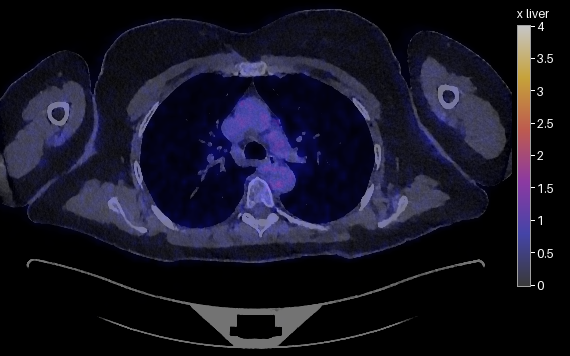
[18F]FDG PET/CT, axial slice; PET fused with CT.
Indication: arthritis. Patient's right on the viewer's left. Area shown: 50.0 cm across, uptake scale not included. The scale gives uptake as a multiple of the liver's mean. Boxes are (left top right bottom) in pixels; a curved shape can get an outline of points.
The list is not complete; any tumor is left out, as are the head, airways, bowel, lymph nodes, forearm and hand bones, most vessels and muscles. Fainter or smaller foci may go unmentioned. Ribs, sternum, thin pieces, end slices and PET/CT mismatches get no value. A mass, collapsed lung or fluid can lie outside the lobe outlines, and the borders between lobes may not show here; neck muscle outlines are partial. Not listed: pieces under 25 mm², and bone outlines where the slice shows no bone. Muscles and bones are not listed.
Thoracic level.
Left lower lobe, (281 180 361 222), mean uptake 0.2 times the liver's. Right lower lobe: outline 241,189 241,196 234,211 223,221 206,227 193,227 217,217. Left upper lobe (253 73 374 196): mean uptake 0.2 times the liver's. Right upper lobe (140 73 252 225): mean uptake 0.2 times the liver's. Aorta (236 97 271 130) and (270 166 295 193): mean uptake 0.9 times the liver's. Pulmonary artery at (272 134 293 159).